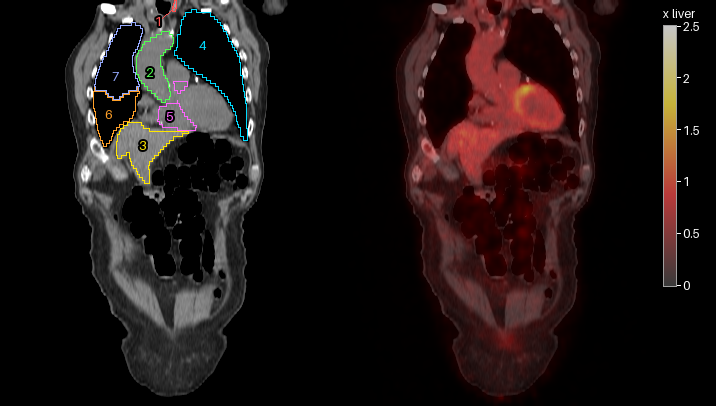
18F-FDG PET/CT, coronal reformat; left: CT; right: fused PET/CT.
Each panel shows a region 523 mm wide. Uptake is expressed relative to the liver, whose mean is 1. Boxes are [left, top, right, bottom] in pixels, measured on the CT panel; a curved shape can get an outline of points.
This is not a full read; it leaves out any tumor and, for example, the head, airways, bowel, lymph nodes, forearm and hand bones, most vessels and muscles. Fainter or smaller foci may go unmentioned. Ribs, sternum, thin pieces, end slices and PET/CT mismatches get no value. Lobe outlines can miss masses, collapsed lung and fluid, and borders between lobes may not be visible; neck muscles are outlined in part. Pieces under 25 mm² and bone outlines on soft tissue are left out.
The plane lies in the front part of the trunk.
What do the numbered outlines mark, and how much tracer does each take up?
1: left thyroid lobe
2: aorta, mean uptake 0.7 times the liver's
3: liver, mean uptake on this slice 0.8 times the whole liver's mean
4: left upper lobe, mean uptake 0.1 times the liver's
5: right ventricle, mean uptake 0.7 times the liver's
6: right middle lobe, mean uptake 0.1 times the liver's
7: right upper lobe, mean uptake 0.1 times the liver's
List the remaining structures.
Gallbladder: [92, 169, 105, 180]
Right thyroid lobe: [145, 0, 154, 8]
Myocardium: outline 188,84 212,84 215,87 215,90 221,94 227,103 228,108 231,109 232,121 229,127 226,127 225,130 202,130 201,127 197,127 185,115 178,102 178,97; mean uptake 1.1 times the liver's
Right atrium: [136, 94, 158, 121]; mean uptake 0.6 times the liver's
Left ventricle: [191, 91, 227, 127]; mean uptake 0.7 times the liver's
Pulmonary artery: [166, 62, 188, 80]; mean uptake 0.6 times the liver's
Left clavicle: [221, 0, 228, 2]
Right clavicle: [102, 3, 113, 11]
Right ribs: [122, 19, 131, 24] and [109, 34, 112, 43] and [100, 50, 104, 58] and [92, 66, 96, 77] and [87, 87, 91, 99] and [89, 109, 94, 124] and [92, 141, 104, 158] and [82, 166, 87, 171]
Left ribs: [202, 9, 209, 11] and [224, 25, 229, 33] and [232, 37, 237, 46] and [240, 50, 245, 61] and [242, 69, 247, 80] and [246, 91, 250, 102] and [248, 122, 253, 136]